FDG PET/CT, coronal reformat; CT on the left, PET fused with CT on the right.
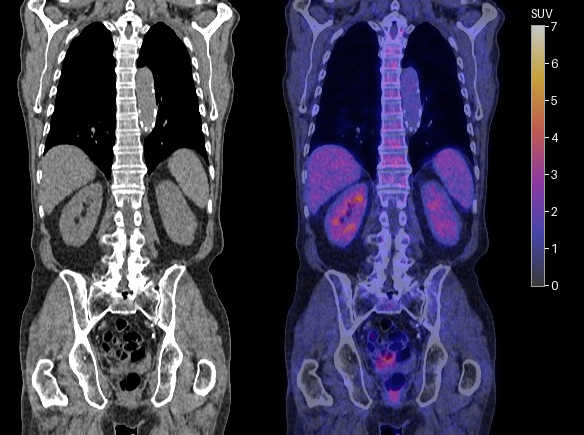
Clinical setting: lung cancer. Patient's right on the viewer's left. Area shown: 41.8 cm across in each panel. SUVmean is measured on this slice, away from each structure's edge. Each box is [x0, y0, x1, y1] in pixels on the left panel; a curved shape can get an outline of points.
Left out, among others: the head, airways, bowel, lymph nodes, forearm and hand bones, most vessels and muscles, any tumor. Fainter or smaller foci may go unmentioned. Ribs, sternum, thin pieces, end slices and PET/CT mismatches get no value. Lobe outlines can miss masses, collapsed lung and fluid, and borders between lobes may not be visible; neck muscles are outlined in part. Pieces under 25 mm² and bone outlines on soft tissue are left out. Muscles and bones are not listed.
The plane lies in the back part of the trunk.
Structures:
- Left kidney: [155, 180, 197, 245]; SUVmean about 2.2
- Right kidney: [59, 182, 101, 245]; SUVmean about 2.6
- Liver: [40, 144, 95, 213]; SUVmean about 2.2
- Left lower lobe: [137, 49, 207, 171]; SUVmean about 0.4
- Right lower lobe: [45, 82, 115, 177]; SUVmean about 0.5
- Left upper lobe: [140, 22, 190, 70]; SUVmean about 0.4
- Right upper lobe: [55, 22, 115, 108]; SUVmean about 0.4
- Spleen: [167, 148, 208, 207]; SUVmean about 2.0
- Aorta: [137, 67, 156, 134]; SUVmean about 1.5
On PET there is increased uptake at [90, 197, 96, 200], in or next to the right kidney (peak SUV 4.5 in this picture).